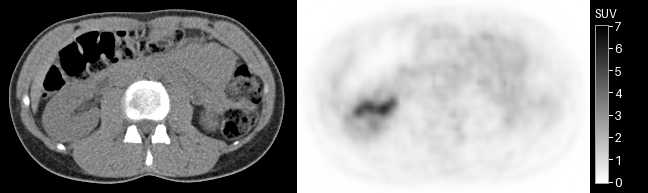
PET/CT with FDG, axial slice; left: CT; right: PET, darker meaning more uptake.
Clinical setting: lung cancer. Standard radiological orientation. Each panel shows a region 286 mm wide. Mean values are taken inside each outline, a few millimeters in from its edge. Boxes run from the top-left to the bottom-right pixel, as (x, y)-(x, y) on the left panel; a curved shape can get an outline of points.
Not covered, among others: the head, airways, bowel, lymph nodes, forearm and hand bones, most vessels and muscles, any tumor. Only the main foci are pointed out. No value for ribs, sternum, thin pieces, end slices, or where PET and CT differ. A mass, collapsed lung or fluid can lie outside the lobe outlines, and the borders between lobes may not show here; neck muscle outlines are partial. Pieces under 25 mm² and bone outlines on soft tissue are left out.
The slice passes through the abdomen.
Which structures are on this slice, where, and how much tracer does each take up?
Structures:
- Left kidney: (203, 116)-(216, 127)
- Right kidney: (43, 87)-(97, 138); SUVmean 2.5
- Liver: outline (55, 51) (54, 58) (43, 76) (42, 90) (35, 109) (30, 98) (30, 87) (44, 62)
- Aorta: (146, 65)-(160, 78)
- Inferior vena cava: (126, 73)-(134, 78)
- Left deep back muscles: (157, 136)-(214, 174); SUVmean 0.5
- Right deep back muscles: (75, 139)-(143, 174); SUVmean 0.5
- Left psoas: (170, 84)-(191, 126); SUVmean 0.7
- Right psoas: (101, 90)-(119, 129); SUVmean 0.9
- Vertebrae (parts of two levels): (126, 81)-(168, 118) and (157, 124)-(169, 143) and (124, 125)-(136, 141) and (129, 133)-(140, 141) and (152, 133)-(162, 141) and (147, 155)-(151, 163)
Increased uptake in or close to the right kidney lies at (59, 100)-(97, 115); peak SUV 5.8 in this picture.